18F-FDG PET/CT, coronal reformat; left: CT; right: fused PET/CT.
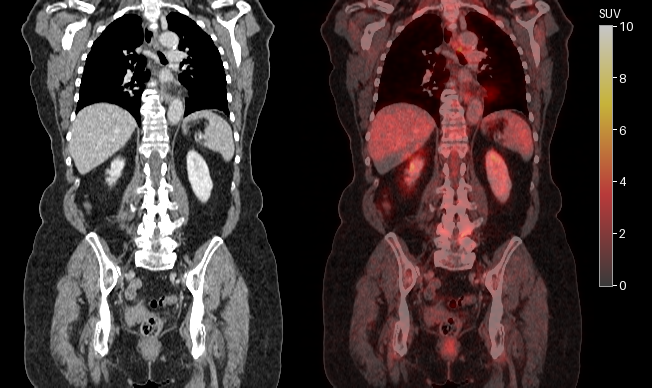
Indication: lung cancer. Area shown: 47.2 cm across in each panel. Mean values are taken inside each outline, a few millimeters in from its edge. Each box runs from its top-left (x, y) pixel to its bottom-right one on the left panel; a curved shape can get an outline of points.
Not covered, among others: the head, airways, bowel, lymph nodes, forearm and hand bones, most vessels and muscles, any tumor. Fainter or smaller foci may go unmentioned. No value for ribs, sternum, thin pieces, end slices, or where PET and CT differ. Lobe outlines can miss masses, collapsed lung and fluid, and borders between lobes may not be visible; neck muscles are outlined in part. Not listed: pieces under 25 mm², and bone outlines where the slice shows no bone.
The plane lies in the middle of the trunk.
Left kidney, (186, 150) to (212, 200), SUVmean 3.1. The right kidney is at (106, 157) to (123, 183). Liver, (70, 103) to (135, 173), SUVmean 2.5. Left lower lobe (178, 75) to (228, 115): SUVmean 0.8. Right lower lobe, (76, 69) to (147, 125), SUVmean 0.7. Right middle lobe at (81, 73) to (116, 81). The left upper lobe is at (166, 13) to (224, 91), SUVmean 0.6. The right upper lobe is at (84, 15) to (142, 74), SUVmean 0.5. Spleen (181, 111) to (234, 162): SUVmean 2.4. The aorta is at (167, 97) to (183, 125) and (159, 32) to (177, 46), SUVmean 1.7. Pulmonary artery, (168, 51) to (181, 63), SUVmean 2.3. The left gluteus maximus is at (222, 281) to (247, 383), SUVmean 0.7. Right gluteus maximus (53, 277) to (83, 380): SUVmean 0.7. The left gluteus medius is at (206, 246) to (233, 303), SUVmean 0.9. The right gluteus medius is at (68, 240) to (97, 295), SUVmean 0.8. Left iliacus at (194, 249) to (202, 261). Right iliacus at (104, 244) to (108, 252). Left hip bone, outline (213, 236) (218, 236) (222, 241) (214, 249) (205, 264) (201, 291) (202, 314) (200, 317) (200, 323) (203, 324) (205, 332) (204, 350) (195, 359) (192, 355) (192, 337) (189, 329) (194, 296) (186, 284) (186, 279) (192, 268) (203, 258) (206, 247) (213, 239), SUVmean 1.2. Right ilium and ischium outline (89, 232) (95, 232) (104, 254) (114, 264) (114, 269) (116, 270) (116, 282) (104, 296) (110, 325) (106, 337) (107, 351) (103, 355) (95, 350) (93, 344) (96, 324) (100, 320) (102, 292) (100, 290) (100, 262) (93, 247) (86, 239) (86, 234): SUVmean 1.4. The sacrum is at (135, 251) to (172, 269), SUVmean 1.4. Left clavicle at (213, 0) to (231, 6). Right clavicle, (68, 0) to (93, 12), SUVmean 1.1. The left scapula is at outline (236, 2) (246, 2) (246, 3) (248, 4) (249, 6) (249, 8) (248, 10) (247, 10) (246, 12) (244, 12) (243, 14) (240, 14) (239, 16) (237, 17) (236, 20) (234, 22) (234, 27) (233, 28) (233, 35) (234, 36) (234, 38) (235, 40) (237, 41) (238, 43) (238, 46) (239, 47) (239, 51) (240, 52) (240, 61) (238, 65) (237, 65) (236, 63) (235, 56) (233, 53) (233, 49) (231, 46) (231, 39) (230, 38) (230, 34) (227, 28) (226, 27) (224, 27) (224, 26) (222, 25) (222, 24) (220, 23) (220, 22) (218, 20) (217, 20) (217, 17) (218, 17) (219, 19) (221, 19) (221, 21) (222, 22) (224, 22) (225, 21) (235, 21) (236, 19) (235, 18) (233, 18) (233, 17) (236, 17) (239, 12) (239, 9) (236, 5), SUVmean 1.0. The right scapula is at (62, 19) to (85, 50) and (47, 2) to (65, 12), SUVmean 1.0. Vertebrae (parts of 13 levels), (142, 0) to (155, 1) and (145, 2) to (158, 14) and (147, 15) to (157, 27) and (144, 90) to (154, 95) and (144, 96) to (161, 110) and (143, 111) to (165, 123) and (143, 126) to (167, 140) and (142, 144) to (167, 156) and (144, 165) to (148, 175) and (161, 165) to (165, 175) and outline (147, 178) (149, 186) (152, 187) (154, 191) (151, 207) (149, 207) (147, 193) (137, 192) (136, 190) (137, 187) (144, 185) and (158, 178) to (172, 203) and outline (166, 193) (167, 200) (176, 202) (177, 207) (175, 209) (166, 207) (163, 220) (161, 220) (159, 212) (156, 211) (152, 217) (151, 224) (149, 224) (147, 208) (142, 207) (144, 195) (146, 195) (147, 207) (152, 208) (157, 204) (164, 205) (164, 195) and (131, 204) to (134, 209) and (138, 214) to (155, 233) and (158, 214) to (183, 231) and (134, 231) to (177, 258), SUVmean 2.2. Right ribs: (114, 7) to (130, 18) and (97, 26) to (104, 31) and (87, 41) to (92, 46) and (82, 54) to (85, 59) and (78, 67) to (81, 72) and (75, 79) to (80, 85) and (74, 94) to (78, 102) and (70, 112) to (74, 121) and (67, 131) to (70, 140) and (67, 157) to (69, 166) and (75, 178) to (78, 185). The left ribs are at (173, 6) to (187, 14) and (196, 21) to (204, 27) and (211, 36) to (215, 40) and (218, 47) to (223, 53) and (223, 62) to (226, 68) and (225, 75) to (229, 83) and (227, 94) to (230, 100) and (229, 112) to (233, 121) and (234, 133) to (238, 141) and (235, 156) to (238, 162) and (231, 182) to (234, 188).
Increased uptake in or close to the left kidney lies at (191, 156) to (199, 162); peak SUV 4.9 in this picture. Increased uptake in or close to the right kidney lies at (110, 157) to (113, 158) and (110, 163) to (115, 171); highest among them: peak SUV 4.8 in this picture.
Focal uptake in the chest, near the midline, next to the aorta, at (156, 45) to (167, 51): peak SUV 4.9 in this picture. There is a focus of increased uptake in the pelvis, near the midline, next to the spine (peak SUV 4.4 in this picture), at (161, 232) to (165, 237). There is a focus of increased uptake in the chest, near the midline, next to the aorta (peak SUV 3.6 in this picture), at (154, 43) to (157, 44). At the edge of a vertebra, degenerative change or muscle can take up FDG; infection, inflammation or a tumor can look the same.